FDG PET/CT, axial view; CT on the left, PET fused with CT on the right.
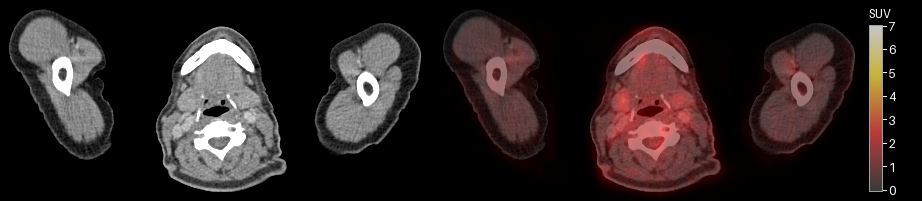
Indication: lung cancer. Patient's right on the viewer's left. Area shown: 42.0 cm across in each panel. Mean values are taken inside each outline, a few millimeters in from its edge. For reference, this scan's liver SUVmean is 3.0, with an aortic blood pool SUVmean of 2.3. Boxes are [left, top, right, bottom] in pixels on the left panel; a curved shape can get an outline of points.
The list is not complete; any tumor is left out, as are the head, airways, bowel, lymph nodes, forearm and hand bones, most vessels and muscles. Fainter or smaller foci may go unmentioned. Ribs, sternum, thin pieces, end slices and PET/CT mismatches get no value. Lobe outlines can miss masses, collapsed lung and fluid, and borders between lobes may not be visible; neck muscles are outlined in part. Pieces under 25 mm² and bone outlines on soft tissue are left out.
Level of the middle cervical spine.
Left humerus, [357, 72, 378, 106], mean SUV 0.9. The right humerus is at [53, 56, 72, 95], mean SUV 0.9. Cervical vertebra at [195, 122, 245, 158].